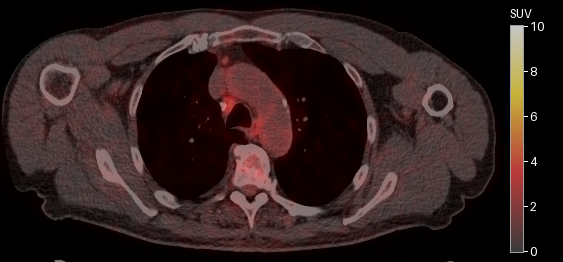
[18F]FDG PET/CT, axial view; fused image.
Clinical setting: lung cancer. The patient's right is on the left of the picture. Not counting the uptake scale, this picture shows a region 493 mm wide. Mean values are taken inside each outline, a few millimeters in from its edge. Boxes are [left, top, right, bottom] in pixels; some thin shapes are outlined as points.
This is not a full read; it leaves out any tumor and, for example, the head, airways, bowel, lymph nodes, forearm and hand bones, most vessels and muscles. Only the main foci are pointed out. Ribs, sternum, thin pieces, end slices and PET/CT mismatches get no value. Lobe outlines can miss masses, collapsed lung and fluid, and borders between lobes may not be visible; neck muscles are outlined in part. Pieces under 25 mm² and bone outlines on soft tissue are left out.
Thoracic level.
Left lower lobe [275, 166, 353, 204]: SUVmean about 0.4. Left upper lobe [246, 45, 365, 190]: SUVmean about 0.4. Right upper lobe [137, 52, 245, 198]: SUVmean about 0.5. Aorta [226, 63, 291, 156]: SUVmean about 1.5. The left deep back muscles are at [257, 206, 291, 228], SUVmean about 0.8. The right deep back muscles are at [206, 206, 245, 228], SUVmean about 0.8. Left humerus [422, 84, 452, 116]: SUVmean about 0.5. Right humerus, [40, 63, 79, 105], SUVmean about 0.7. Left scapula outline 391,171 396,177 391,193 354,221 345,223 346,218 354,215 375,196 385,176: SUVmean about 1.0. Right scapula outline 100,147 107,152 117,173 139,200 155,211 153,215 145,213 121,185 103,176 96,158 96,150: SUVmean about 0.9. Sternum: [214, 25, 277, 42]. Vertebrae (parts of two levels), [234, 145, 270, 187] and [232, 193, 243, 196] and outline 232,194 238,199 243,197 248,203 267,197 267,201 256,209 251,225 244,209 232,201 and [257, 194, 265, 198], SUVmean about 1.9. Right ribs at [191, 35, 223, 52] and [155, 36, 194, 64] and [129, 86, 142, 115] and [132, 148, 142, 173] and [155, 191, 180, 207] and [211, 194, 223, 202]. Left ribs at [272, 34, 285, 41] and [301, 40, 325, 53] and [345, 63, 360, 85] and [368, 117, 374, 142] and [354, 166, 367, 190] and outline 270,183 276,193 284,199 319,210 307,214 292,214 269,194 267,187.
There is a focus of increased uptake in the chest, right of the midline, next to the aorta (peak SUV 4.0 in this picture), at [226, 96, 233, 111].